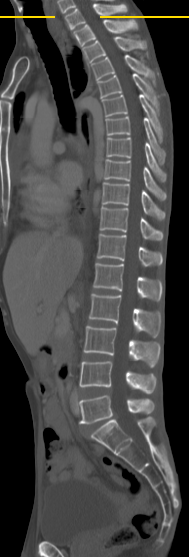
Sagittal CT along the spine; the yellow line, broken over the vertebra, marks the level of the next picture.
The line crosses the T1 vertebral body.
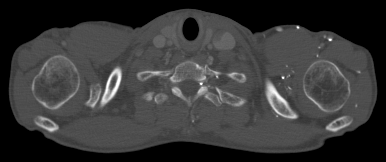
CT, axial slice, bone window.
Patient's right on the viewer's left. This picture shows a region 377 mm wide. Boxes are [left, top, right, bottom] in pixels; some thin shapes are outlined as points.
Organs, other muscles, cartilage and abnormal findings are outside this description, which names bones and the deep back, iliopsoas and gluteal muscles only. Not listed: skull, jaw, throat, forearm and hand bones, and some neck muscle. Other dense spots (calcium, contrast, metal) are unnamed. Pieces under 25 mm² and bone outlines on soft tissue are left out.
The T1 vertebra is at [170, 60, 204, 84] and [171, 89, 186, 99]. Part of T2 at [198, 86, 220, 105] and [155, 93, 167, 104]. The left 1st rib is at [227, 72, 246, 82] and [205, 65, 220, 75]. Left 2nd rib: [212, 83, 246, 105]. Right 1st rib at [136, 68, 174, 79]. Right 2nd rib: [141, 92, 157, 101]. Left clavicle at [264, 78, 298, 119]. Right clavicle: [97, 66, 121, 110]. Left humerus at [303, 59, 350, 112]. The right humerus is at [32, 55, 79, 109]. The left scapula is at [326, 115, 351, 132]. The right scapula is at [82, 85, 101, 110] and [35, 115, 57, 132]. Left deep back muscles: [195, 103, 220, 127]. Right deep back muscles at [159, 100, 184, 125].